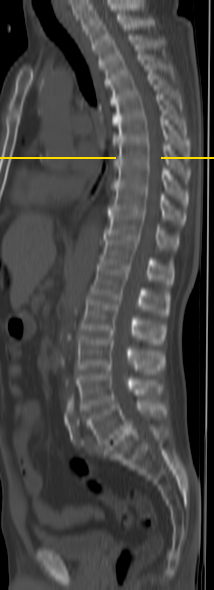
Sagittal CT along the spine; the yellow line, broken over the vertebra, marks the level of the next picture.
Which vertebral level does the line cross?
Level: T8.
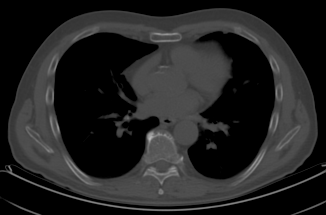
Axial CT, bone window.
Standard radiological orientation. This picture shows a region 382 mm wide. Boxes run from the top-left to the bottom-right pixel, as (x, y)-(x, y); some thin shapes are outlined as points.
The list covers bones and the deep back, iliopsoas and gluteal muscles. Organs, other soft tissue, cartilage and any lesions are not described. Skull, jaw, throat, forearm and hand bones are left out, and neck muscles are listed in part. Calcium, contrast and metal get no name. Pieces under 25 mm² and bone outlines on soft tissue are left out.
Structures:
T8 vertebra: (147, 134)-(178, 163) and (143, 169)-(178, 183)
Left 4th rib: (239, 29)-(258, 43)
Left 5th rib: (270, 58)-(279, 73)
Left 6th rib: (276, 85)-(282, 101)
Left 7th rib: (269, 114)-(277, 133)
Left 8th rib: (232, 150)-(264, 185)
Left 9th rib: (178, 160)-(183, 172)
Right 4th rib: (72, 29)-(95, 41)
Right 5th rib: (47, 56)-(57, 75)
Right 6th rib: (46, 88)-(52, 104)
Right 7th rib: (50, 117)-(59, 139)
Right 8th rib: outline (65, 158) (93, 182) (98, 183) (99, 185) (91, 185) (80, 179) (70, 168)
Sternum: (150, 32)-(181, 42)
Left scapula: (276, 126)-(299, 150)
Right scapula: (26, 126)-(52, 152)
Left deep back muscles: (165, 179)-(202, 194)
Right deep back muscles: (124, 178)-(156, 195)